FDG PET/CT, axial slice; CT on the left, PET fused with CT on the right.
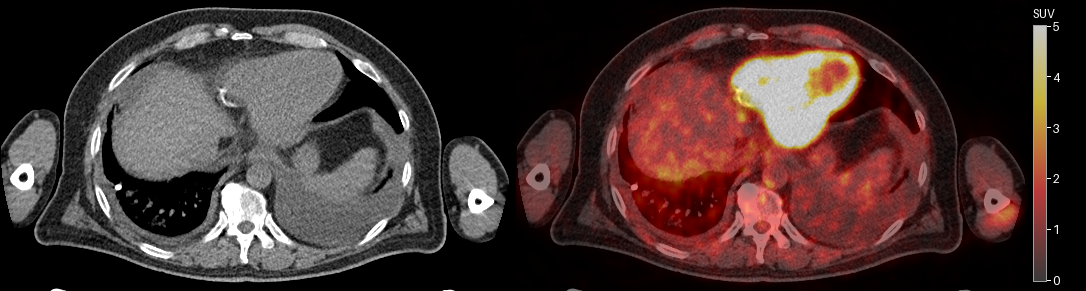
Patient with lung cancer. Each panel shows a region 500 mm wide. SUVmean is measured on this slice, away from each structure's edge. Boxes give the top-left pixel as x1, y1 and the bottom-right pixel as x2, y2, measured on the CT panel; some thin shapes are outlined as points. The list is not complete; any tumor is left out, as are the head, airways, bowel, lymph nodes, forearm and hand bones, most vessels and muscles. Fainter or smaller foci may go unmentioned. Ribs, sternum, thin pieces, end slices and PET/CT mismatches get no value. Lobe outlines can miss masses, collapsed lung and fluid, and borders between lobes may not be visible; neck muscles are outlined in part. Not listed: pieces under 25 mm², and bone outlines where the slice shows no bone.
Level of the lung bases and upper abdomen.
The liver is at x1=114 y1=73 x2=233 y2=178. The lower lobe of the left lung is at outline 351,80 356,85 374,84 385,94 399,118 400,132 371,106 357,107 331,120 315,120 318,114 337,103 and x1=374 y1=171 x2=391 y2=191. The lower lobe of the right lung is at outline 109,119 113,155 124,172 134,178 170,181 192,171 214,173 225,168 211,190 206,214 198,225 187,232 165,235 140,227 124,212 115,194 122,188 122,182 109,180 103,167 103,141 109,129. Upper lobe of the left lung at outline 338,54 342,54 361,74 367,76 374,83 356,84 349,77. Spleen at x1=304 y1=148 x2=374 y2=201. Stomach with its contents at x1=295 y1=145 x2=317 y2=173. Heart muscle outline 314,51 330,54 339,67 336,89 299,132 287,138 264,135 252,123 252,105 295,62: above the display maximum of SUV 5. Left ventricle, x1=278 y1=61 x2=333 y2=113, mean SUV 2.5, above the liver. Right ventricle x1=217 y1=51 x2=307 y2=107: above the display maximum of SUV 5. Aorta x1=246 y1=162 x2=271 y2=187: mean SUV 1.4, similar to the liver. The IVC is at x1=189 y1=128 x2=225 y2=164, mean SUV 1.7, similar to the liver. The left paraspinal muscles are at x1=249 y1=242 x2=303 y2=267, mean SUV 1.0. Right paraspinal muscles, x1=186 y1=241 x2=239 y2=263, mean SUV 1.0. Left humerus x1=468 y1=188 x2=492 y2=213: mean SUV 0.7. The right humerus is at x1=11 y1=163 x2=33 y2=190, mean SUV 0.4. Sternum at x1=233 y1=33 x2=250 y2=38. Vertebrae (parts of two levels) x1=221 y1=184 x2=273 y2=247 and x1=237 y1=238 x2=251 y2=261: mean SUV 1.5. Right ribs at x1=109 y1=65 x2=133 y2=90 and x1=92 y1=128 x2=99 y2=157 and x1=97 y1=187 x2=110 y2=218 and x1=203 y1=213 x2=226 y2=241 and x1=141 y1=244 x2=173 y2=258. Left ribs at x1=361 y1=65 x2=380 y2=81 and x1=400 y1=111 x2=408 y2=129 and x1=403 y1=162 x2=410 y2=186 and x1=265 y1=215 x2=292 y2=244 and x1=358 y1=221 x2=385 y2=244.